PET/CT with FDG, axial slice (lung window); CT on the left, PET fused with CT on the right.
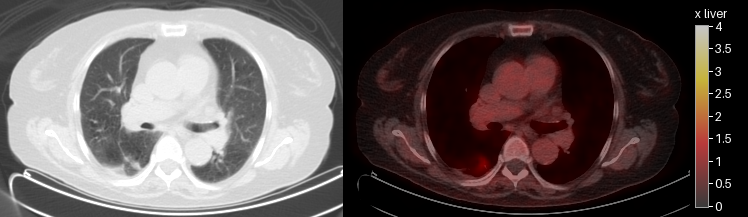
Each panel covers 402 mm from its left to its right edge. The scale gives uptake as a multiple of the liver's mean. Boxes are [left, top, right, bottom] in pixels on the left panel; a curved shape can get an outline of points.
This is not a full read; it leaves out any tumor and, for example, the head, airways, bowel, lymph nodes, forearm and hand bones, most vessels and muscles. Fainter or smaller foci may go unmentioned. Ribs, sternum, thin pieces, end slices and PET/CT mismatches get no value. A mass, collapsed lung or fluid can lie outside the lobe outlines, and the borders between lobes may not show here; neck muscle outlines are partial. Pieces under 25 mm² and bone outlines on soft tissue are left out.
The slice passes through the chest.
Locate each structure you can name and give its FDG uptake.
On this slice:
- Left lower lobe: [191, 143, 250, 183]; mean uptake 0.3 times the liver's
- Right lower lobe: [95, 131, 160, 171]; mean uptake 0.4 times the liver's
- Left upper lobe: [202, 38, 265, 153]; mean uptake 0.2 times the liver's
- Right upper lobe: [79, 38, 154, 156]; mean uptake 0.2 times the liver's
- Aorta: [147, 62, 180, 95] and [184, 137, 210, 165]; mean uptake 0.8 times the liver's
- Pulmonary artery: [180, 60, 207, 97] and [131, 98, 176, 120] and [215, 132, 223, 142]; mean uptake 0.8 times the liver's
- Left deep back muscles: [173, 177, 197, 193]; mean uptake 0.5 times the liver's
- Right deep back muscles: [140, 177, 163, 190]; mean uptake 0.5 times the liver's
- Left scapula: [256, 137, 291, 165]
- Right scapula: [46, 130, 81, 162]
- Sternum: [163, 25, 185, 36]
- Vertebrae (parts of two levels): [156, 138, 181, 162] and [156, 167, 163, 174] and [171, 169, 180, 175] and [156, 173, 179, 185]
- Right ribs: [85, 45, 103, 67] and [74, 94, 77, 110] and [77, 132, 89, 159] and outline 153,156 155,165 142,181 130,185 114,184 118,181 130,180 138,176 150,164
- Left ribs: [251, 50, 266, 79] and [266, 102, 270, 119] and [252, 138, 264, 162] and [180, 159, 217, 189]